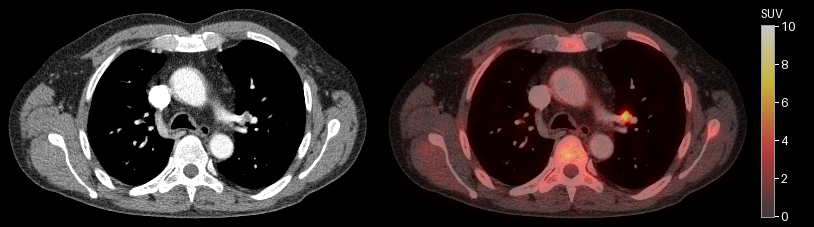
PET/CT with FDG, axial slice; CT on the left, PET fused with CT on the right.
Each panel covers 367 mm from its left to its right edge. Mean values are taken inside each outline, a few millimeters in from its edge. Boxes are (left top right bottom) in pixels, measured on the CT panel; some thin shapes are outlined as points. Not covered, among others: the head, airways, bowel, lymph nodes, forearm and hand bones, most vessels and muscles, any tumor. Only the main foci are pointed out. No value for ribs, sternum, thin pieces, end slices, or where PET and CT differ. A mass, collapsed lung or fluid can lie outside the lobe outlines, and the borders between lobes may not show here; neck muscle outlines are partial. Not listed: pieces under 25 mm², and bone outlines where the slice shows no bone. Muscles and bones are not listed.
Thoracic level.
Lower lobe of the left lung (218 146 295 188): mean SUV 0.4. The upper lobe of the left lung is at (218 40 304 150), mean SUV 0.4. Upper lobe of the right lung, (88 49 172 184), mean SUV 0.5. Aorta, (172 68 204 105) and (210 134 232 159), mean SUV 1.5. Pulmonary artery: (215 103 229 122).
Focal uptake in the chest, left of the midline, next to the upper lobe of the left lung, at (238 108 252 125): SUV up to 7.8 here. There is a focus of increased uptake in the spine (SUV up to 5.4 here), at (180 144 204 171). There is a focus of increased uptake in the chest, left of the midline, next to the spine and a left rib (SUV up to 3.4 here), at (205 160 214 177). Focal uptake in the chest, right of the midline, next to the spine and a right rib, at (170 162 175 174): SUV up to 3.1 here. Uptake next to a vertebra can come from degenerative change or muscle, though infection, inflammation or a tumor can look alike.